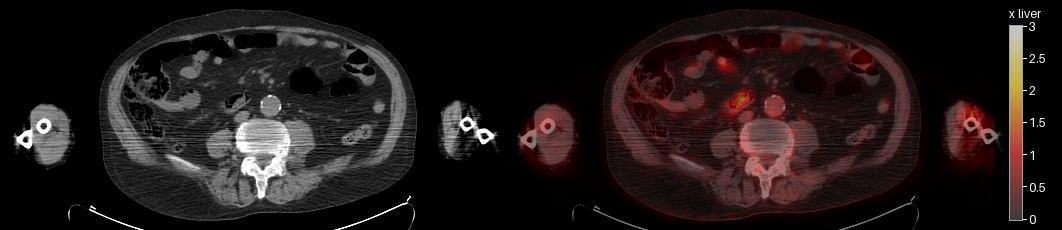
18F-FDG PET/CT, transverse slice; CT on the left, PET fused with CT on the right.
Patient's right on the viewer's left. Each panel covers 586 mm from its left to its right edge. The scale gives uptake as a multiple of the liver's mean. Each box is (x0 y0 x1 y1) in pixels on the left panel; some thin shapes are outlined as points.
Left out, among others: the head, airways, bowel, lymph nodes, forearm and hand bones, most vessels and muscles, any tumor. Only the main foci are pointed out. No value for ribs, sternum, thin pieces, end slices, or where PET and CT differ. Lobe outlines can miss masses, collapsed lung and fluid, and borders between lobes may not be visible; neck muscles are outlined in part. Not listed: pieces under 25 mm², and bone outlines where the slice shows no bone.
Abdomen.
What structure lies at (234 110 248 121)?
Inferior vena cava.
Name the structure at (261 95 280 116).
Aorta, mean uptake 0.7 times the liver's.
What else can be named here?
Right deep back muscles: (209 173 254 205); mean uptake 0.3 times the liver's
Vertebrae (parts of two levels): (262 124 289 175) and (236 126 246 150) and (241 157 254 173) and (247 164 278 197); mean uptake 0.5 times the liver's
Left deep back muscles: (269 171 316 203); mean uptake 0.4 times the liver's
Right ilium: (171 157 194 167)
Right psoas: (208 130 232 158); mean uptake 0.3 times the liver's
Left psoas: (288 121 312 156); mean uptake 0.3 times the liver's